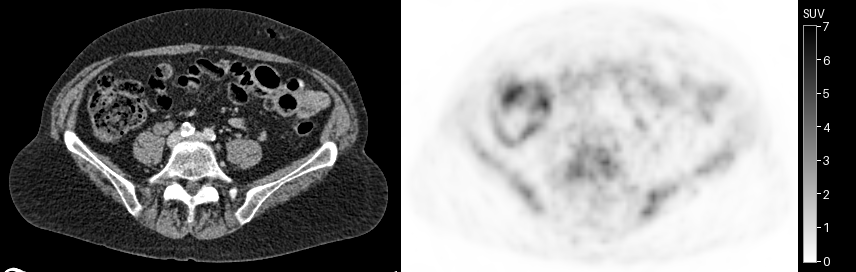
[18F]FDG PET/CT, transverse slice; left: CT; right: PET, darker meaning more uptake.
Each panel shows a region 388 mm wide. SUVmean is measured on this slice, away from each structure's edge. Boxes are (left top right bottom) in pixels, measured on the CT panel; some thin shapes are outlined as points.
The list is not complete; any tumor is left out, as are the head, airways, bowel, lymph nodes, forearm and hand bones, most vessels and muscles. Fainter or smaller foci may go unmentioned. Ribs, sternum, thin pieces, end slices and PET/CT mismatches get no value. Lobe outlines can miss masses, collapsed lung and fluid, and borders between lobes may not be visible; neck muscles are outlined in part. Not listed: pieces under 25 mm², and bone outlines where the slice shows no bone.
Lower abdomen, at the iliac crests.
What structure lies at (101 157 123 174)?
Right iliacus.
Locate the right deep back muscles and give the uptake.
At (144 197 186 236); SUVmean about 0.7.
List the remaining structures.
Left common iliac artery: (203 127 215 140)
Right common iliac vein: (167 132 182 146)
Right common iliac artery: (179 123 194 136)
Right psoas: (135 132 163 163); SUVmean about 0.9
Left gluteus medius: outline 320,167 326,169 322,182 271,210 259,211 264,201 278,189; SUVmean about 0.6
Right gluteus medius: outline 73,155 94,166 112,184 117,191 118,202 110,199 73,165; SUVmean about 0.8
Left ilium: outline 327,140 334,141 337,149 331,165 315,168 283,183 260,203 248,222 239,223 235,214 246,202 250,189 272,183 295,171; SUVmean about 2.4
Left common iliac vein: (189 132 203 140)
Left iliacus: (258 175 272 182)
Vertebra: (150 143 229 182) and outline 175,186 182,187 190,197 206,189 215,200 196,203 192,207 192,220 189,220 189,204 169,197; SUVmean about 2.8
Sacrum: (229 187 235 197)
Right ilium: outline 67,129 74,132 98,160 132,184 135,199 142,206 137,216 127,210 121,195 105,174 69,150 64,142; SUVmean about 2.1
Left psoas: (227 138 258 166); SUVmean about 0.8
Left deep back muscles: (198 206 234 237); SUVmean about 0.7
Further areas of uptake in the abdomen or pelvis: (103 86 120 102) and (138 97 146 108); brightest of these: peak SUV 5.6 in this picture.